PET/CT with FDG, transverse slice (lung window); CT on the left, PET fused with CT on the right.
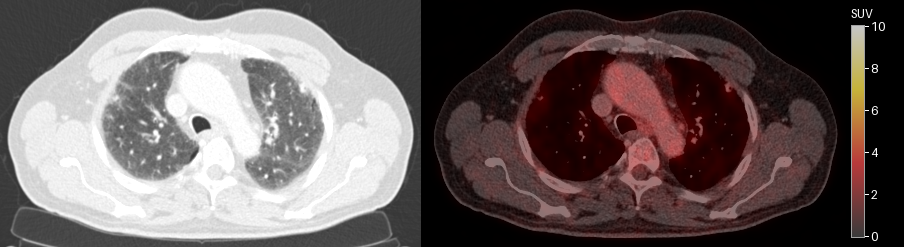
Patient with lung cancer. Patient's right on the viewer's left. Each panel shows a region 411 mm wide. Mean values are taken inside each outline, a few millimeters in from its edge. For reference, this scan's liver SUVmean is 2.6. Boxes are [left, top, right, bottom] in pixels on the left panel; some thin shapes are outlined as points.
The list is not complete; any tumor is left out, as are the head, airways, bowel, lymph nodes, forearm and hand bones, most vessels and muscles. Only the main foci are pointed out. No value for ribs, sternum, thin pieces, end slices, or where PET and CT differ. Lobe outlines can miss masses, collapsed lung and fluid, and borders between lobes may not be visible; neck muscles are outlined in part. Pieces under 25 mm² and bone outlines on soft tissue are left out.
Chest.
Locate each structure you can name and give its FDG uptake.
[{"structure": "left lower lobe", "location": "[245, 155, 304, 188]"}, {"structure": "left upper lobe", "location": "[241, 58, 323, 169]", "uptake": "SUVmean 1.0, well below the liver"}, {"structure": "right upper lobe", "location": "[102, 52, 198, 180]", "uptake": "SUVmean 0.9, well below the liver"}, {"structure": "aorta", "location": "[181, 63, 258, 156]", "uptake": "SUVmean 2.1, below the liver"}, {"structure": "left deep back muscles", "location": "[217, 189, 249, 213]", "uptake": "SUVmean 0.9"}, {"structure": "right deep back muscles", "location": "[174, 184, 207, 211]", "uptake": "SUVmean 0.7"}, {"structure": "left scapula", "location": "outline 355,157 364,157 366,161 362,166 351,170 344,184 314,204 310,216 289,218 285,215 288,210 295,212 305,208 340,184"}, {"structure": "right scapula", "location": "outline 68,157 77,160 89,186 128,207 140,207 143,215 116,215 114,202 86,186 75,165 61,164 61,160"}, {"structure": "sternum", "location": "[194, 36, 225, 52]"}, {"structure": "vertebra", "location": "[193, 138, 236, 200]", "uptake": "SUVmean 2.1"}, {"structure": "right ribs", "location": "[137, 43, 161, 59] and [94, 129, 107, 165] and [192, 154, 200, 167] and outline 116,173 155,189 150,193 144,193 143,191 128,188 117,179"}, {"structure": "left ribs", "location": "[255, 50, 273, 60] and [319, 93, 332, 140] and [304, 155, 324, 186] and [256, 192, 280, 202]"}]